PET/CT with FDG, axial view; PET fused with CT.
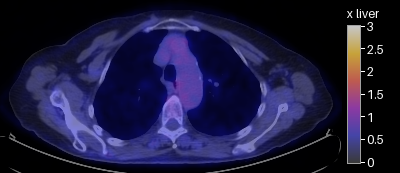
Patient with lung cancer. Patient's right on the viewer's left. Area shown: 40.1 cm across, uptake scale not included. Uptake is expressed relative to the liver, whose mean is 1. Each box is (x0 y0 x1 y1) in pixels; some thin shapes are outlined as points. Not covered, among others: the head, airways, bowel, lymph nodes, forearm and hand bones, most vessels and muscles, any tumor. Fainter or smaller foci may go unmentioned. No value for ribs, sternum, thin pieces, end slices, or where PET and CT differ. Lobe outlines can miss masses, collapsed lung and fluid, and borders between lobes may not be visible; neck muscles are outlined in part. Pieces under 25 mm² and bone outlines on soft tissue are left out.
The slice passes through the chest.
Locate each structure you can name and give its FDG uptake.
Left lower lobe (188 106 248 134): mean uptake 0.3 times the liver's. Right lower lobe at (118 126 148 138). Left upper lobe (188 33 260 120): mean uptake 0.3 times the liver's. Right upper lobe, (94 30 165 137), mean uptake 0.3 times the liver's. Aorta (176 51 202 107): mean uptake 0.8 times the liver's. The left deep back muscles are at (177 135 199 148), mean uptake 0.6 times the liver's. The right deep back muscles are at (147 135 169 148), mean uptake 0.5 times the liver's. Left scapula: outline 283,103 287,105 286,109 279,114 271,128 256,141 254,148 250,151 239,149 235,152 234,148 238,144 247,143 256,138 271,125 276,117 278,107. Right scapula, outline 56,90 64,93 78,119 103,140 105,152 101,142 84,130 78,131 77,135 85,148 81,150 75,147 74,136 65,123 64,111 51,102 51,94, mean uptake 0.5 times the liver's. Sternum: (152 18 190 29). The vertebra is at (158 98 186 141). Right ribs at (99 62 108 83) and (89 106 93 117) and (93 126 102 135) and (108 138 123 145). The left ribs are at (234 48 246 64) and (261 83 266 95) and (257 104 264 116) and (236 126 250 139).